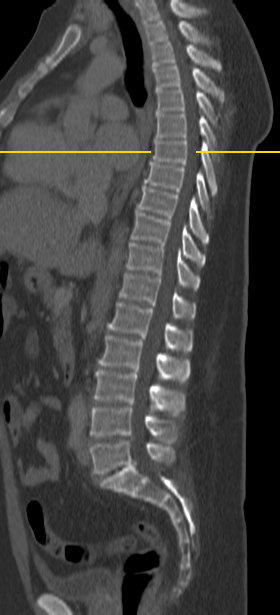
The yellow line on this side view shows where the following axial slice lies.
The line runs through the body of T7.
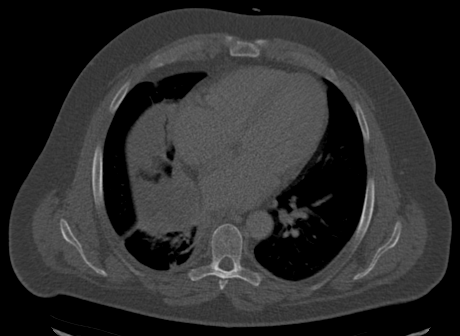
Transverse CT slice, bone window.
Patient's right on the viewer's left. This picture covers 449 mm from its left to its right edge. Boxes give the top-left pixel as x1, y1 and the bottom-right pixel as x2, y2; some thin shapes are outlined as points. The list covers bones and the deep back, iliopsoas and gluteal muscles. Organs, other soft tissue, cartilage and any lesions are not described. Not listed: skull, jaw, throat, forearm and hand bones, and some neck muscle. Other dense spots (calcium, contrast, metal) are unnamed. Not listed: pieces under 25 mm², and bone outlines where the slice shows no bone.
| Structure | Location |
|---|---|
| part of T6 | x1=218 y1=280 x2=226 y2=288 |
| T7 vertebra | x1=189 y1=224 x2=259 y2=285 |
| left 5th rib | x1=323 y1=69 x2=338 y2=84 |
| left 6th rib | x1=356 y1=104 x2=369 y2=141 |
| left 7th rib | outline 370,181 373,184 372,214 361,240 353,251 365,203 366,187 and x1=311 y1=279 x2=327 y2=289 and x1=256 y1=273 x2=262 y2=279 |
| right 5th rib | x1=149 y1=55 x2=162 y2=66 |
| right 6th rib | x1=109 y1=84 x2=127 y2=112 |
| right 7th rib | x1=92 y1=147 x2=102 y2=208 and x1=126 y1=264 x2=139 y2=274 |
| sternum | x1=230 y1=42 x2=259 y2=57 |
| left scapula | outline 397,223 400,225 397,242 379,256 366,274 355,278 369,266 377,250 389,240 |
| right scapula | outline 62,219 66,221 79,242 86,259 105,274 89,266 78,250 63,237 60,229 |
| left deep back muscles | x1=228 y1=281 x2=270 y2=303 |
| right deep back muscles | x1=169 y1=278 x2=216 y2=298 |